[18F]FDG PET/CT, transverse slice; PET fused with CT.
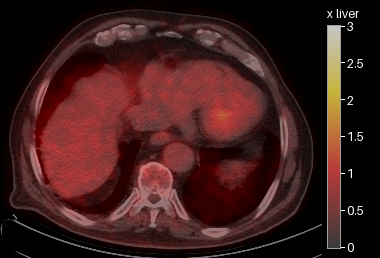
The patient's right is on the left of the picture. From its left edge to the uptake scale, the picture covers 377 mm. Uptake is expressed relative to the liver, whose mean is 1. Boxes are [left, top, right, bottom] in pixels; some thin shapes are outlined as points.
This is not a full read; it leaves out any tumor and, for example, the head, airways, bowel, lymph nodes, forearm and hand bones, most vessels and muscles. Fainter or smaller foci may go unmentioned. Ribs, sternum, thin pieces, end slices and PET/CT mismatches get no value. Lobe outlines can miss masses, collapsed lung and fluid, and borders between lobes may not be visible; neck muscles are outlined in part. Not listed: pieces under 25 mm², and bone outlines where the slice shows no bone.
Lower chest and upper abdomen.
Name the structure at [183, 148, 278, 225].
Left lower lobe, mean uptake 0.4 times the liver's.
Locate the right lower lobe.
Outline 133,141 138,141 139,148 132,158 129,179 120,201 102,212 81,210 104,202 114,193 122,176 123,147 and outline 53,81 55,84 67,86 67,89 44,124 37,129 46,91.
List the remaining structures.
Right ribs: [35, 81, 48, 115] and [30, 148, 42, 183] and outline 134,188 138,192 138,197 127,211 112,219 112,214 130,197 and [62, 209, 93, 225]
Right middle lobe: [53, 53, 104, 85]
Aorta: [163, 143, 193, 171]; mean uptake 0.6 times the liver's
Right atrium: [137, 63, 187, 120]; mean uptake 0.7 times the liver's
Vertebrae (parts of two levels): [130, 162, 173, 215] and [150, 209, 157, 226]; mean uptake 0.7 times the liver's
Left upper lobe: [267, 134, 278, 148]
Right ventricle: [174, 61, 248, 108]; mean uptake 0.7 times the liver's
Spleen: [223, 162, 243, 172]
Left ribs: [251, 63, 263, 77] and [280, 118, 287, 156] and outline 275,181 277,181 277,185 269,203 263,211 254,218 259,205 and [170, 190, 187, 219] and [201, 228, 227, 236]
Myocardium: [197, 84, 265, 141]; mean uptake 0.6 times the liver's
Liver: [43, 72, 129, 195]
Inferior vena cava: [127, 106, 166, 129]; mean uptake 0.6 times the liver's
Right deep back muscles: [114, 211, 148, 227]; mean uptake 0.4 times the liver's
Left deep back muscles: [157, 212, 190, 235]; mean uptake 0.4 times the liver's
Left ventricle: [210, 92, 258, 129]; mean uptake 0.9 times the liver's